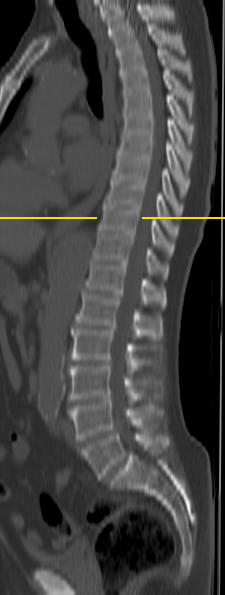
The yellow line on this side view shows where the following axial slice lies.
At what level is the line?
The slice is at T10.
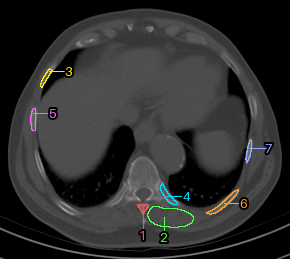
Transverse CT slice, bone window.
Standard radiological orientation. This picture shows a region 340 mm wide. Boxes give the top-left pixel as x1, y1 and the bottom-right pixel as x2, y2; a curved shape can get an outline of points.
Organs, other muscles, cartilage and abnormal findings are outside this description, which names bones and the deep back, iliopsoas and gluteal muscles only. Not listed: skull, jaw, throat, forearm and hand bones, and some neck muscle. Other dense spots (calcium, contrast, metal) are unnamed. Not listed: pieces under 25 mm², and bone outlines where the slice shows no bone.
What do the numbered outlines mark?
1: T9
2: left paraspinal muscles
3: right rib 6
4: left rib 10
5: right rib 7
6: left rib 9
7: left rib 8
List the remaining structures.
T10: x1=124 y1=157 x2=166 y2=205
Left rib 6: x1=225 y1=57 x2=239 y2=75
Left rib 7: x1=248 y1=95 x2=256 y2=119
Right rib 8: x1=35 y1=152 x2=45 y2=180
Right rib 9: x1=56 y1=200 x2=81 y2=215
Right rib 10: x1=107 y1=183 x2=127 y2=205
Right paraspinal muscles: x1=91 y1=205 x2=138 y2=228